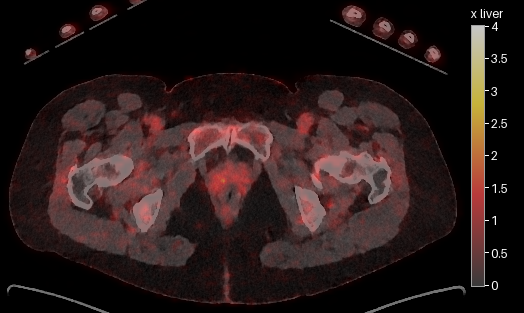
18F-FDG PET/CT, axial view; PET fused with CT.
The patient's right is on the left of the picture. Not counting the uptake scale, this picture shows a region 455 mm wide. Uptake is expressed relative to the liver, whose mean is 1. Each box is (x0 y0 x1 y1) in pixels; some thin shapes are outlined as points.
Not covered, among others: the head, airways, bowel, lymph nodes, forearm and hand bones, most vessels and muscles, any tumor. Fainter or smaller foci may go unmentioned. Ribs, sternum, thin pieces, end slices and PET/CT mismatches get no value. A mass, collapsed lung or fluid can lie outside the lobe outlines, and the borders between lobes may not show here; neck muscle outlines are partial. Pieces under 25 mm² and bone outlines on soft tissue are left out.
Pelvis.
Outlined structures:
- Right femoral artery: (146 115 155 122)
- Left femoral vein: (297 118 307 129)
- Right femoral vein: (153 117 162 128)
- Left gluteus maximus: (265 192 406 266); mean uptake 0.2 times the liver's
- Right gluteus maximus: (53 201 190 263); mean uptake 0.2 times the liver's
- Left iliopsoas: (317 120 349 146); mean uptake 0.3 times the liver's
- Right iliopsoas: (113 121 142 148); mean uptake 0.3 times the liver's
- Left pubic bone: (231 123 273 162); mean uptake 0.6 times the liver's
- Left ischium: (294 180 326 231); mean uptake 0.5 times the liver's
- Right pubic bone: (186 124 229 160); mean uptake 0.8 times the liver's
- Right ischium: (133 189 161 231); mean uptake 0.5 times the liver's
- Left femur: (323 151 391 202); mean uptake 0.3 times the liver's
- Right femur: (66 154 133 207); mean uptake 0.3 times the liver's